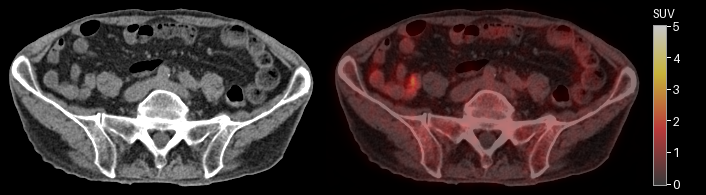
FDG PET/CT, axial view; left: CT; right: fused PET/CT.
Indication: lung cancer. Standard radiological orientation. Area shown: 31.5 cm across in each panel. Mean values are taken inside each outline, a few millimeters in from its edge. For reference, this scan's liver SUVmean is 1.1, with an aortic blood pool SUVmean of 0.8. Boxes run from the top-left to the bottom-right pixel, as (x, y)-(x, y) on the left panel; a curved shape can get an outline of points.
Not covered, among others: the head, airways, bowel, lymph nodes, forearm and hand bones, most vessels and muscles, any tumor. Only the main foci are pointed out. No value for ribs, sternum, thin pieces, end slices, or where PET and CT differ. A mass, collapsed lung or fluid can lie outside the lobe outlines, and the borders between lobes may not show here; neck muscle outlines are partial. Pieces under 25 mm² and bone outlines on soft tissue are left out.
Pelvic level.
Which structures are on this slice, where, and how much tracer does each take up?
Structures:
Left iliac artery: (178, 72)-(199, 90)
Right common iliac artery: (157, 66)-(169, 79)
Left iliac vein: (150, 79)-(191, 101)
Right common iliac vein: (123, 80)-(149, 101); SUVmean about 0.6, below the liver
Left deep back muscles: (166, 151)-(197, 178); SUVmean about 0.4
Right deep back muscles: (120, 151)-(153, 178); SUVmean about 0.4
Right gluteus maximus: (67, 151)-(91, 168)
Left gluteus medius: outline (297, 99) (300, 99) (299, 108) (290, 118) (255, 141) (242, 155) (236, 158) (227, 156) (238, 132); SUVmean about 0.5
Right gluteus medius: outline (18, 86) (80, 129) (93, 146) (91, 153) (86, 155) (72, 147) (33, 115) (21, 99); SUVmean about 0.5
Left psoas: (200, 74)-(223, 99); SUVmean about 0.6
Left iliacus: outline (278, 94) (282, 95) (270, 107) (264, 108) (256, 115) (242, 119) (235, 119) (229, 115) (230, 112) (238, 109) (256, 108)
Right psoas: (97, 72)-(120, 95); SUVmean about 0.4
Right iliacus: (63, 103)-(94, 113)
Left ilium: outline (300, 65) (310, 76) (305, 93) (237, 128) (223, 149) (222, 167) (206, 178) (203, 156) (226, 117) (232, 122) (245, 122) (276, 105) (291, 85) (295, 69); SUVmean about 0.7
Right ilium: outline (18, 56) (28, 59) (32, 78) (44, 96) (78, 116) (99, 114) (100, 125) (116, 151) (113, 178) (104, 175) (95, 164) (94, 143) (83, 126) (15, 78) (12, 65); SUVmean about 0.8
Sacrum: outline (140, 112) (149, 116) (183, 116) (190, 122) (222, 116) (225, 122) (196, 144) (187, 144) (181, 138) (166, 151) (163, 164) (157, 167) (154, 154) (139, 138) (127, 142) (101, 125) (103, 114) (133, 119); SUVmean about 0.9
Vertebra: (138, 91)-(188, 115); SUVmean about 0.9